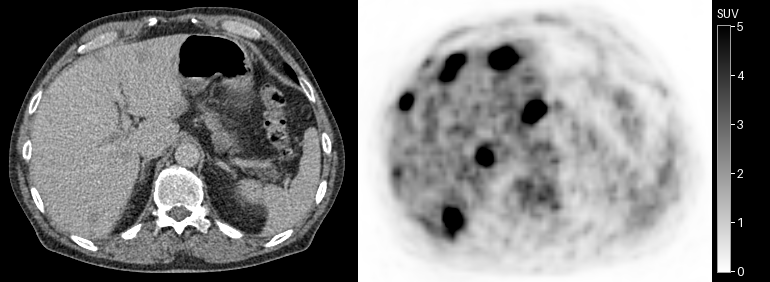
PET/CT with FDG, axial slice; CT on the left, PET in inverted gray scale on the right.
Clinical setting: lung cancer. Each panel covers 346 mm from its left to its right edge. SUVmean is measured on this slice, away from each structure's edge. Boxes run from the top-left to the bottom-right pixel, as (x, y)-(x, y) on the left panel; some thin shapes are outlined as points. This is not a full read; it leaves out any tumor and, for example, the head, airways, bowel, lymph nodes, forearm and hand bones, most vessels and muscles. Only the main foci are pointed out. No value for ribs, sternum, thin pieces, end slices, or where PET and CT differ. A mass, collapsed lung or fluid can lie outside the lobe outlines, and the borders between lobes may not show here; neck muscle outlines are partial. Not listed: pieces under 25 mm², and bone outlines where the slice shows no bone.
Abdominal level.
Outlined structures:
- Right adrenal: (139, 158)-(150, 182)
- Liver: (31, 33)-(189, 239); mean SUV 2.2
- Upper lobe of the left lung: (287, 66)-(295, 77)
- Pancreas: (203, 112)-(222, 143)
- Spleen: (237, 127)-(319, 236); mean SUV 2.0
- Stomach with its contents: (176, 33)-(253, 116) and (220, 132)-(238, 149) and (228, 120)-(233, 126); mean SUV 0.8
- Aorta: (174, 143)-(199, 166); mean SUV 2.6
- IVC: (137, 138)-(164, 157); mean SUV 2.5
- Portal or splenic vein: (114, 92)-(130, 129) and (234, 160)-(266, 166) and (106, 143)-(113, 149)
- Left paraspinal muscles: (185, 230)-(247, 259); mean SUV 0.8
- Right paraspinal muscles: (114, 230)-(175, 259); mean SUV 1.0
- Vertebra: (154, 169)-(209, 233); mean SUV 2.9
- Right ribs: (29, 92)-(41, 112) and (23, 141)-(30, 160) and (31, 189)-(42, 213) and (122, 224)-(140, 238) and (73, 237)-(96, 249)
- Left ribs: (300, 80)-(315, 102) and (322, 133)-(330, 152) and (316, 183)-(326, 203) and (217, 222)-(241, 237) and (265, 230)-(290, 246)
There is increased uptake at (130, 45)-(162, 71), (84, 206)-(106, 237), (80, 53)-(108, 83), (163, 100)-(189, 125), (117, 144)-(136, 167) and (41, 92)-(55, 110) (highest among them: peak above the display maximum of SUV 5).